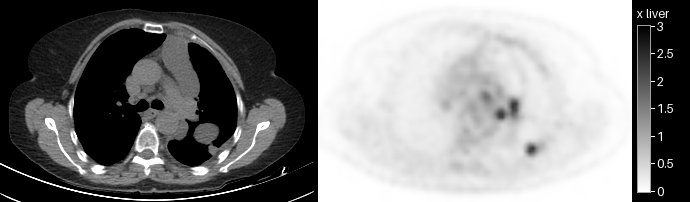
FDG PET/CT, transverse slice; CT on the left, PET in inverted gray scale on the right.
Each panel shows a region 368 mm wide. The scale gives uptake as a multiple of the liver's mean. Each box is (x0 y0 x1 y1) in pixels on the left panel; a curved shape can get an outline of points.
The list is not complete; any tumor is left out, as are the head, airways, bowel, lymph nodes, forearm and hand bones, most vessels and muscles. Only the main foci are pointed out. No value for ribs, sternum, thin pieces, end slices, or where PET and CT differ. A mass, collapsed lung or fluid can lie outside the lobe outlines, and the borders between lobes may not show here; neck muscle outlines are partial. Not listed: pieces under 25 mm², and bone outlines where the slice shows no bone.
Thoracic level.
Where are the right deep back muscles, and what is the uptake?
At (122 164 143 178); mean uptake 0.5 times the liver's.
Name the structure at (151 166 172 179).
Left deep back muscles, mean uptake 0.5 times the liver's.
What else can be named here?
Vertebrae (parts of two levels): (136 126 158 153) and (133 157 163 167) and (145 168 148 174); mean uptake 0.8 times the liver's
Aorta: (156 112 185 136) and (135 59 161 83); mean uptake 0.8 times the liver's
Left scapula: outline 262,122 268,122 268,125 256,134 253,145 231,163 226,171 221,171 220,169 222,167 233,161 249,148 252,144 256,128 258,124
Right lower lobe: (87 117 140 165); mean uptake 0.3 times the liver's
Pulmonary artery: (170 90 188 115)
Right upper lobe: (74 29 164 152); mean uptake 0.2 times the liver's
Left ribs: (193 37 211 50) and (236 96 241 111) and (234 128 240 142) and (218 152 227 162) and (192 167 206 174)
Left lower lobe: (169 128 209 165); mean uptake 0.4 times the liver's
Sternum: (144 23 163 33)
Right scapula: outline 47,118 54,121 58,139 64,151 85,172 84,173 81,173 62,151 56,133 49,128 45,122
Right ribs: (69 100 72 116) and (71 131 76 144) and (78 151 86 161) and (93 166 104 173)
Left upper lobe: (188 43 236 143); mean uptake 0.3 times the liver's
Focal uptake in the chest, left of the midline, next to the left upper lobe and the pulmonary artery, at (180 99 200 119): peak uptake 2.3 times the liver's mean. A focus of increased uptake lies in the chest, left of the midline, next to the left lower lobe and the left upper lobe, at (209 144 218 154); peak uptake 2.3 times the liver's mean. Focal uptake in the chest, left of the midline, next to the pulmonary artery, at (164 93 166 100): peak uptake 1.6 times the liver's mean.